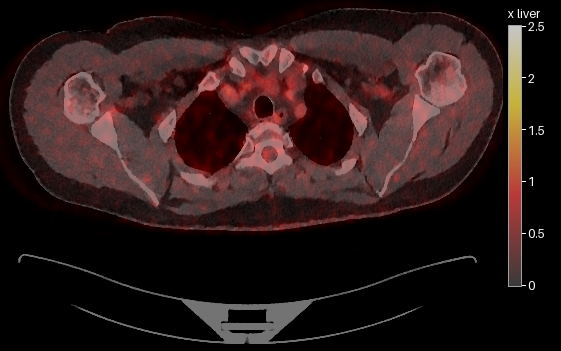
FDG PET/CT, axial slice; fused image.
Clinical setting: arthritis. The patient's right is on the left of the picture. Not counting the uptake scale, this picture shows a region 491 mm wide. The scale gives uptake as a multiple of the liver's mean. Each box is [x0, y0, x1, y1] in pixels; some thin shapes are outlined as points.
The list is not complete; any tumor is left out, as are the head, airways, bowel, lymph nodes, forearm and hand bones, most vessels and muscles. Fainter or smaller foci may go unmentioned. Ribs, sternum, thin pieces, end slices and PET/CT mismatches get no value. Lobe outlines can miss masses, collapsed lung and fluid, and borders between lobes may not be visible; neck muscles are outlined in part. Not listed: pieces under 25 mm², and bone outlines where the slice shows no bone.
The slice passes through the chest.
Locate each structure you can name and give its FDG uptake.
Structures:
Upper lobe of the left lung: [290, 81, 354, 166]; about 0.2 x liver
Upper lobe of the right lung: [172, 87, 246, 173]; about 0.2 x liver
Left paraspinal muscles: [275, 166, 308, 192]; about 0.2 x liver
Right paraspinal muscles: [232, 168, 265, 193]; about 0.2 x liver
Left clavicle: [279, 48, 292, 71]
Right clavicle: [232, 58, 243, 74]
Left humerus: [416, 52, 466, 106]; about 0.4 x liver
Right humerus: [64, 72, 102, 123]; about 0.3 x liver
Left scapula: outline 416,95 440,107 440,112 418,131 408,157 392,174 381,195 387,177 400,161 404,161 412,144; about 0.4 x liver
Right scapula: outline 104,113 110,116 123,163 154,194 157,203 150,200 127,173 118,154 104,146 92,133 92,122; about 0.3 x liver
Sternum: [237, 45, 279, 62]
Vertebrae (parts of two levels): [253, 124, 275, 133] and [249, 134, 289, 178]
Right ribs: [199, 72, 219, 93] and [158, 111, 174, 142] and [236, 138, 252, 158] and [182, 172, 213, 185]
Left ribs: [312, 69, 324, 84] and [349, 105, 365, 135] and [284, 135, 292, 146] and [336, 159, 355, 175]